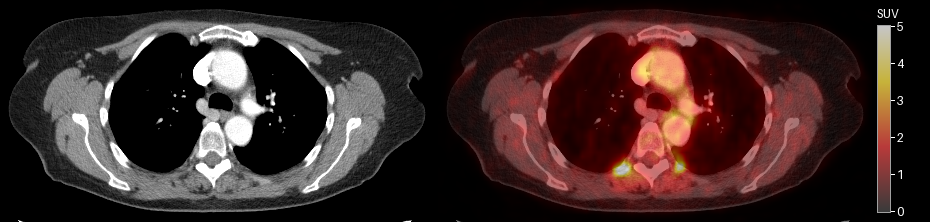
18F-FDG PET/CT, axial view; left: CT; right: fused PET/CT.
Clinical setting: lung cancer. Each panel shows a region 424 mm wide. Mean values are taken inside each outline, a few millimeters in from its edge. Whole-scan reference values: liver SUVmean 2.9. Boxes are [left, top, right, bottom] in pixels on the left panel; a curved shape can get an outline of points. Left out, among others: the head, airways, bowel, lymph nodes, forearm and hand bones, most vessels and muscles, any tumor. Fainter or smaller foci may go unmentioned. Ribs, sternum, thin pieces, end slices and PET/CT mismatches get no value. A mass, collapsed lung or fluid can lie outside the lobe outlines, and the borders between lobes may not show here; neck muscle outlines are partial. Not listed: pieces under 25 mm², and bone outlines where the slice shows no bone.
Chest.
Left lower lobe [234, 139, 293, 173]: SUVmean 1.0, well below the liver. Right lower lobe: outline 199,130 192,149 178,166 167,170 142,166. Left upper lobe [245, 39, 326, 162]: SUVmean 0.7, well below the liver. The right upper lobe is at [110, 34, 206, 166], SUVmean 0.6, well below the liver. Aorta [213, 51, 247, 89] and [225, 116, 252, 146]: SUVmean 2.4, below the liver. Pulmonary artery: [243, 97, 256, 115]. Left deep back muscles [217, 173, 247, 193]: SUVmean 1.6. The right deep back muscles are at [179, 173, 209, 192], SUVmean 1.8. Left scapula: outline 352,118 360,119 360,123 350,131 347,145 338,160 320,178 315,189 305,191 305,188 326,171 339,155 346,141 347,123. Right scapula at outline 73,114 85,116 90,149 97,160 115,177 125,182 128,188 109,183 109,174 91,155 85,142 85,130 73,119. The sternum is at [200, 25, 246, 44]. The vertebra is at [199, 123, 226, 156] and outline 225,160 229,162 229,167 216,177 213,186 211,180 196,169 196,165 204,163 212,170, SUVmean 2.0. The right ribs are at [131, 37, 153, 61] and [105, 82, 113, 98] and [100, 108, 107, 125] and [111, 143, 129, 167]. Left ribs: [290, 48, 307, 67] and [325, 86, 333, 104] and [327, 114, 333, 132] and [305, 145, 319, 166].
A focus of increased uptake lies in the chest, right of the midline, next to the right deep back muscles and the right lower lobe, at [177, 163, 191, 174]; peak above SUV 5, the top of the scale.